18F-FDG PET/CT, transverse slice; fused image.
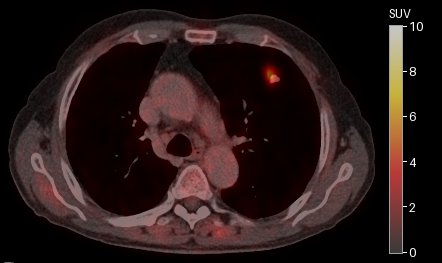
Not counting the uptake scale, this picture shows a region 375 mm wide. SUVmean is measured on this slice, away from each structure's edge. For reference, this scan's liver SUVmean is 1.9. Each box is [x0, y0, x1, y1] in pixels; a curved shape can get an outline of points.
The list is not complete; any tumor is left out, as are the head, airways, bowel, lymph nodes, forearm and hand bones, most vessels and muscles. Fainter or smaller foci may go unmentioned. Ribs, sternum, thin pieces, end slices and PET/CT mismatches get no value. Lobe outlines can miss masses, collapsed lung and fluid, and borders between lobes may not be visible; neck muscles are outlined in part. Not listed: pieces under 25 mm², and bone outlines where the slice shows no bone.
The slice passes through the chest.
| Structure | Location | Uptake |
|---|---|---|
| left lower lobe | [222, 169, 307, 217] | SUVmean 0.4, well below the liver |
| left upper lobe | [190, 43, 320, 179] | SUVmean 0.3, well below the liver |
| right upper lobe | [67, 43, 175, 214] | SUVmean 0.4, well below the liver |
| aorta | [151, 74, 197, 119] and [205, 146, 238, 188] | SUVmean 1.2, below the liver |
| left deep back muscles | [196, 220, 230, 239] | SUVmean 1.7 |
| right deep back muscles | [153, 218, 187, 239] | SUVmean 1.1 |
| left scapula | outline 345,163 351,166 350,175 331,188 320,207 292,224 297,215 315,208 323,200 341,166 | - |
| right scapula | outline 34,154 41,157 58,194 66,203 77,208 85,218 56,196 48,177 33,167 31,157 | - |
| sternum | [185, 30, 215, 42] | - |
| vertebrae (parts of two levels) | [173, 166, 210, 199] and [174, 205, 186, 211] and [198, 206, 207, 213] and [174, 209, 209, 227] and [159, 217, 169, 224] | SUVmean 1.7 |
| right ribs | outline 84,63 86,65 83,74 70,98 66,119 59,128 59,115 68,83 74,72 and [62, 161, 84, 204] and outline 170,193 173,197 172,205 159,214 152,224 117,225 110,222 155,209 168,200 | - |
| left ribs | [319, 112, 327, 171] and [284, 192, 309, 219] | - |
There is a focus of increased uptake in the left lung field, in or next to the left upper lobe (peak SUV 5.8 in this picture), at [265, 66, 276, 83].